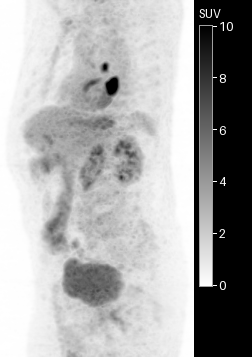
MIP of an FDG PET scan, seen from 60° left of the front (left anterior oblique), shoulders to thighs, in inverted gray scale.
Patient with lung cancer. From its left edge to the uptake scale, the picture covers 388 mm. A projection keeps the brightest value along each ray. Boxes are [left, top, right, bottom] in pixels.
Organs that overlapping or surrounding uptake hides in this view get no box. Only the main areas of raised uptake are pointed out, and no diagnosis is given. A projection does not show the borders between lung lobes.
Heart [50, 68, 114, 119]: peak SUV 7.6 in this picture. Liver, [20, 106, 118, 180], projected value about SUV 3.4. Spleen [118, 110, 157, 137]: projected value about SUV 2.5. Left kidney [107, 134, 146, 191]: peak SUV 8.4 in this picture. Right kidney, [70, 138, 109, 201], peak SUV 7.8 in this picture. The urinary bladder is at [61, 259, 125, 311], peak SUV 7.3 in this picture.
A focus of increased uptake lies in the chest, right of the midline, at [102, 74, 120, 97]; peak over SUV 10, where the scale ends. There is a focus of increased uptake in the chest, near the midline (peak over SUV 10, where the scale ends), at [98, 61, 110, 74].
Further areas of uptake project over the abdomen or pelvis at [46, 211, 66, 246], [40, 157, 53, 173], [59, 200, 70, 212], [63, 176, 71, 194] and [109, 311, 118, 321]; brightest of these: peak SUV 6.5 in this picture.